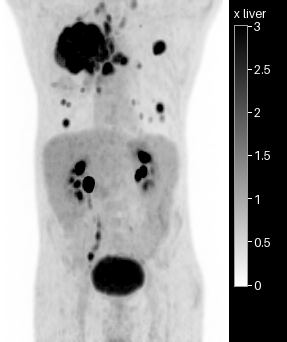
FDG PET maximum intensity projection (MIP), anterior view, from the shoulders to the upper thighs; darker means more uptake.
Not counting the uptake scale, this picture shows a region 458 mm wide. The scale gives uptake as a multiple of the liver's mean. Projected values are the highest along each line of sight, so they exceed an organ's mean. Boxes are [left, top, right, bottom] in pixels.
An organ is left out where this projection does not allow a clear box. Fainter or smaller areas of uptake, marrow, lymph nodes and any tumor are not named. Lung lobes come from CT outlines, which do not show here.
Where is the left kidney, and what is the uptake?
At [127, 141, 159, 197]; peak above 3 times the liver's mean, the top of the scale.
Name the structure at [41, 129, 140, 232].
Liver, projected value about 1.1 x the liver's mean.
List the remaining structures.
Right kidney: [60, 151, 93, 210]; peak above 3 times the liver's mean, the top of the scale
Urinary bladder: [88, 254, 145, 297]; peak above 3 times the liver's mean, the top of the scale
An area of increased uptake lies in the chest, covering [53, 14, 129, 84]; peak above 3 times the liver's mean, the top of the scale. There is a focus of increased uptake in the left lung field, in or next to the left upper lobe (peak above 3 times the liver's mean, the top of the scale), at [152, 39, 166, 54]. There is a focus of increased uptake in the left lung field, in or next to the left lower lobe (peak above 3 times the liver's mean, the top of the scale), at [155, 102, 164, 114]. A focus of increased uptake lies in the right lung field, in or next to the right lower lobe, at [62, 119, 69, 127]; peak above 3 times the liver's mean, the top of the scale. Focal uptake in the right lung field, in or next to the right lower lobe, at [60, 99, 66, 104]: peak uptake 2.3 times the liver's mean. There is a focus of increased uptake in the right lung field, in or next to the right lower lobe (peak uptake 2.1 times the liver's mean), at [96, 87, 101, 95].
Further areas of uptake project over the abdomen or pelvis at [87, 251, 94, 260] and [95, 231, 100, 240]; brightest of these: peak above 3 times the liver's mean, the top of the scale.